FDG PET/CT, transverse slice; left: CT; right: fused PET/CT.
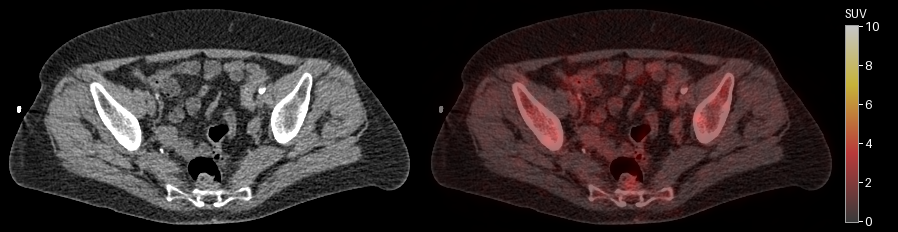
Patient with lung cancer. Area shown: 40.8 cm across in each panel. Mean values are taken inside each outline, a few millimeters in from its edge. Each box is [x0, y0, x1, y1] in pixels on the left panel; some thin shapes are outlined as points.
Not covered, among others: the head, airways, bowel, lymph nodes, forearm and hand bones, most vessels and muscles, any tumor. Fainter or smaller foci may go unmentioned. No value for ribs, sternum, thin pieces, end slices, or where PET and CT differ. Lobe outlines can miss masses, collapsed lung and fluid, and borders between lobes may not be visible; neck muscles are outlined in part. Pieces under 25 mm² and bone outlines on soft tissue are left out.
Pelvis.
On this slice:
- Left iliac artery: [258, 85, 265, 93]
- Right iliac artery: [143, 91, 150, 98]
- Left iliac vein: [255, 94, 264, 106]
- Right iliac vein: [148, 101, 156, 115]
- Left gluteus maximus: outline 342,141 356,145 357,157 354,160 298,178 259,203 252,198 254,191 282,165; SUVmean 0.6
- Right gluteus maximus: outline 63,151 96,159 144,179 162,191 167,203 160,206 128,190 75,174 61,161; SUVmean 0.6
- Left gluteus medius: [292, 82, 361, 154]; SUVmean 0.8
- Right gluteus medius: outline 64,93 73,99 80,123 104,150 119,156 124,164 102,154 81,155 58,146 49,126 49,110 52,101; SUVmean 0.7
- Left gluteus minimus: outline 322,79 330,84 324,110 313,129 304,137 298,137 314,103 315,87; SUVmean 0.8
- Right gluteus minimus: outline 78,87 87,90 94,112 108,128 117,146 103,140 83,117 75,98; SUVmean 0.8
- Left iliopsoas: outline 306,61 319,62 319,69 303,73 281,100 268,103 265,93 269,85; SUVmean 1.0
- Right iliopsoas: outline 88,70 142,93 144,110 135,115 126,109 99,83 84,77; SUVmean 0.8
- Left ilium: [271, 73, 311, 143]; SUVmean 2.1
- Right ilium: [91, 82, 140, 150]; SUVmean 2.2
- Sacrum: [166, 185, 250, 206]; SUVmean 1.4